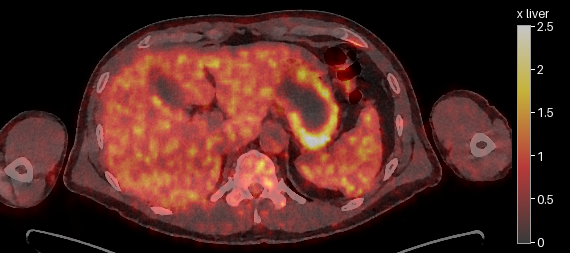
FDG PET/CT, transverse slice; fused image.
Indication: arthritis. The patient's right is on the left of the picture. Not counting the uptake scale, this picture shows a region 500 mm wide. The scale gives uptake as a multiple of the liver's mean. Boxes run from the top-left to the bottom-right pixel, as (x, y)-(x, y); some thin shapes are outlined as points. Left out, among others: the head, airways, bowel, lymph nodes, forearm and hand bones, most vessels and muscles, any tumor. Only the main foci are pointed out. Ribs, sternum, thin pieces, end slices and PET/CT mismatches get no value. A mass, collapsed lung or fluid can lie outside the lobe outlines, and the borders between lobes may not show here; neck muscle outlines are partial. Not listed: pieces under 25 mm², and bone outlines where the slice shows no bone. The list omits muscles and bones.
Abdomen.
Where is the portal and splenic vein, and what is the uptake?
At (193, 112)-(221, 126); mean uptake 0.6 times the liver's.
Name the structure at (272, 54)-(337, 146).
Stomach, mean uptake 0.8 times the liver's; within 1 cm of its outline or inside it: peak over 2.5 x liver, where the scale ends.
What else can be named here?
Spleen: (295, 106)-(381, 196); mean uptake 1.0 times the liver's
Gallbladder: (146, 57)-(177, 96); mean uptake 0.6 times the liver's
Liver: (103, 41)-(311, 202); here 1.0 times the whole liver's mean
Inferior vena cava: (218, 134)-(241, 151); mean uptake 0.8 times the liver's
Aorta: (259, 127)-(286, 153); mean uptake 0.6 times the liver's